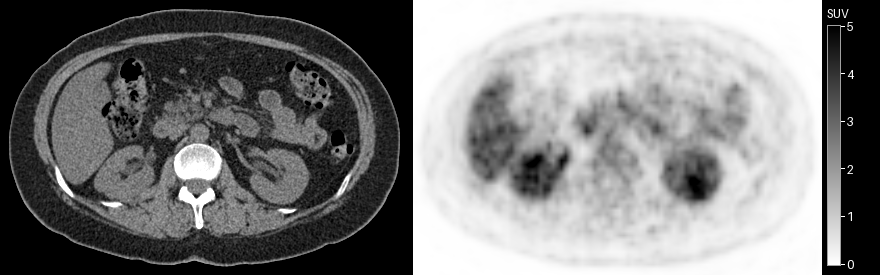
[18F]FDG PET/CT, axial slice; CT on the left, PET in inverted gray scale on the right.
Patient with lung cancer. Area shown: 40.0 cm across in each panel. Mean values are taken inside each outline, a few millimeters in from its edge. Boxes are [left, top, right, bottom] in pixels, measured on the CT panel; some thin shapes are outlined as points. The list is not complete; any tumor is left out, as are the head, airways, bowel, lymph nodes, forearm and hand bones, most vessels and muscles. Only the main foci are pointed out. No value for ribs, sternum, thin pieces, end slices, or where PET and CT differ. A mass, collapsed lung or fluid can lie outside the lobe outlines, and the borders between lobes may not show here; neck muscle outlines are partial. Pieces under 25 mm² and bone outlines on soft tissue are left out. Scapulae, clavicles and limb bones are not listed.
Abdominal level.
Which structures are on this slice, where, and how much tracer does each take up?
Gallbladder at [96, 83, 109, 97]. The left kidney is at [250, 149, 308, 203], SUVmean about 3.6. Right kidney [95, 146, 154, 199]: SUVmean about 3.8. Liver [52, 63, 112, 183]: SUVmean about 2.9. Pancreas, [164, 98, 200, 122], SUVmean about 2.1. Aorta, [190, 123, 209, 140], SUVmean about 2.2. Inferior vena cava at [170, 124, 185, 139]. Left deep back muscles [204, 198, 271, 234]: SUVmean about 0.9. Right deep back muscles [119, 198, 191, 234]: SUVmean about 0.8. Left psoas at [221, 163, 235, 186]. Right psoas: [161, 158, 172, 185]. Vertebrae (parts of two levels) [175, 144, 220, 179] and [178, 186, 186, 199] and [207, 189, 214, 199] and [183, 192, 209, 228]: SUVmean about 2.2. Right ribs at [55, 166, 72, 196] and [102, 201, 120, 205]. The left ribs are at [338, 172, 351, 194] and [279, 209, 295, 212].
On PET there is increased uptake at [274, 176, 290, 197], in or next to the left kidney (peak over SUV 5, where the scale ends). Increased uptake in or close to the right kidney lies at [111, 155, 128, 171], [112, 174, 124, 182] and [147, 158, 152, 165]; brightest of these: peak over SUV 5, where the scale ends.